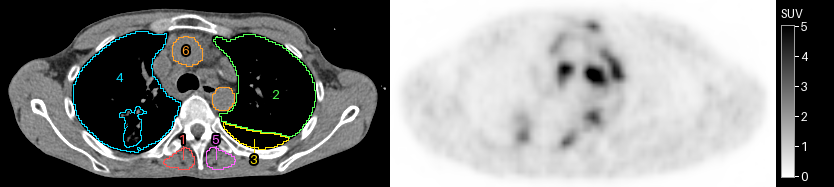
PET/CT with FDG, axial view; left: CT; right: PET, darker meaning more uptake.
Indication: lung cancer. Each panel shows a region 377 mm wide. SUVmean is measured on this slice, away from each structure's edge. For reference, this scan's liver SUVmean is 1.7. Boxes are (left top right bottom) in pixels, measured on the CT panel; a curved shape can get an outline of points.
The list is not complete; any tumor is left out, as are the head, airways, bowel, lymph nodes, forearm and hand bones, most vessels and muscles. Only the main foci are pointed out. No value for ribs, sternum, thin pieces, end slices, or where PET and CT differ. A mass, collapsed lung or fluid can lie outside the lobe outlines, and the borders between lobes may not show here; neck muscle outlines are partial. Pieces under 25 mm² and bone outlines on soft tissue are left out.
Chest.
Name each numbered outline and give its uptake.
1: right deep back muscles, SUVmean 0.6
2: left upper lobe, SUVmean 0.5, well below the liver
3: left lower lobe
4: right upper lobe, SUVmean 0.5, well below the liver
5: left deep back muscles, SUVmean 0.6
6: aorta, SUVmean 1.0, below the liver
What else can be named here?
Right lower lobe: (139 142 157 152)
Left scapula: outline 350,106 358,108 352,120 340,125 317,147 294,159 284,169 279,169 280,164 294,154 306,151 323,140
Right scapula: outline 34,99 43,102 50,120 69,143 86,152 104,167 99,165 98,169 94,168 91,160 84,153 68,145 45,117 34,112 31,106 31,101
Sternum: (168 15 217 33)
Vertebrae (parts of two levels): (179 96 213 126) and (165 126 193 154) and (202 126 213 138) and (191 138 209 168) and (219 142 230 152)
Right ribs: (96 36 114 50) and (69 67 78 81) and (66 99 74 118) and outline 177,119 181,124 181,130 164,149 162,155 144,157 146,151 157,145 171,131 and (84 133 128 160)
Left ribs: (286 45 300 58) and (316 82 323 101) and (301 117 315 138) and outline 217,118 223,130 246,147 255,150 285,147 285,150 280,155 266,158 238,154 213,129
Focal uptake in the chest, left of the midline, next to the left upper lobe and the aorta, at (193 51 233 86): peak above SUV 5, the top of the scale. A focus of increased uptake lies in the chest, right of the midline, next to the aorta, at (167 63 183 82); peak above SUV 5, the top of the scale. A focus of increased uptake lies in the right lung field, in or next to the right upper lobe, at (130 133 136 139); peak SUV 2.8 in this picture.